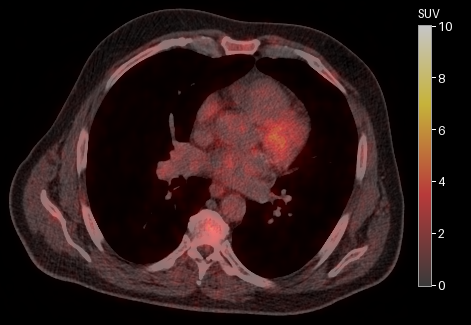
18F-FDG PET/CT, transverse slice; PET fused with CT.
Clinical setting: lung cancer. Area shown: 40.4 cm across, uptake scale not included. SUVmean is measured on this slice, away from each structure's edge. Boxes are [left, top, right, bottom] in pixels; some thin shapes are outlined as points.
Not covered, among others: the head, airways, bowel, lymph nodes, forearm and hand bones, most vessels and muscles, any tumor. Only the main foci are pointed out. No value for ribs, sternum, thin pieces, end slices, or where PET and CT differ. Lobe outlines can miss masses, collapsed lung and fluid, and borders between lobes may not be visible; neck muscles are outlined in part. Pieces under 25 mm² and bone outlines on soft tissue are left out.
Chest.
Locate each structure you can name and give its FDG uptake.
Anatomy and uptake:
- Left lower lobe: [233, 178, 350, 275]; SUVmean 0.4
- Right lower lobe: [86, 164, 209, 262]; SUVmean 0.4
- Right middle lobe: outline 231,67 245,71 227,85 214,88 199,102 189,135 185,140 172,142 169,157 156,162 155,174 136,175 117,165 116,159 128,147 149,136 172,132 191,114 197,82 206,70; SUVmean 0.4
- Left upper lobe: [257, 58, 356, 191]; SUVmean 0.4
- Right upper lobe: [88, 50, 253, 165]; SUVmean 0.3
- Myocardium: [260, 112, 312, 161]; SUVmean 3.2
- Left atrium: [211, 149, 269, 183]; SUVmean 1.8
- Right atrium: [197, 95, 219, 126]; SUVmean 2.0
- Right ventricle: [233, 78, 290, 123]; SUVmean 1.3
- Aorta: [216, 112, 255, 145] and [220, 195, 245, 220]; SUVmean 1.6
- Pulmonary artery: [174, 161, 195, 175]
- Left deep back muscles: [206, 267, 244, 295]; SUVmean 1.0
- Right deep back muscles: [159, 263, 196, 288]; SUVmean 1.1
- Left scapula: outline 362,247 365,247 365,250 358,258 346,264 336,274 329,275 349,252
- Right scapula: outline 42,191 64,219 70,239 88,255 89,260 68,242 59,220 43,205 40,197
- Sternum: [222, 37, 256, 54]
- Vertebrae (parts of two levels): outline 202,210 215,212 227,226 224,237 218,239 218,252 232,269 232,274 225,271 218,258 206,258 214,252 210,243 199,243 195,247 199,257 188,252 197,239 208,235 205,227 211,223 207,218 196,228 188,225 191,216 and [197, 261, 210, 278]
- Right ribs: outline 163,41 170,46 137,61 106,89 111,76 123,64 and [77, 130, 87, 175] and [83, 207, 102, 251] and outline 185,236 189,245 171,265 147,270 171,254
- Left ribs: [312, 62, 346, 92] and [356, 136, 366, 180] and outline 345,215 347,222 341,237 329,255 314,268 320,260 320,249 and outline 226,241 238,261 250,272 269,281 269,285 257,285 236,274 222,252